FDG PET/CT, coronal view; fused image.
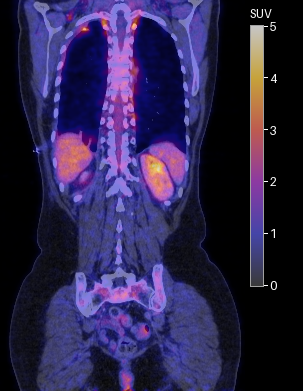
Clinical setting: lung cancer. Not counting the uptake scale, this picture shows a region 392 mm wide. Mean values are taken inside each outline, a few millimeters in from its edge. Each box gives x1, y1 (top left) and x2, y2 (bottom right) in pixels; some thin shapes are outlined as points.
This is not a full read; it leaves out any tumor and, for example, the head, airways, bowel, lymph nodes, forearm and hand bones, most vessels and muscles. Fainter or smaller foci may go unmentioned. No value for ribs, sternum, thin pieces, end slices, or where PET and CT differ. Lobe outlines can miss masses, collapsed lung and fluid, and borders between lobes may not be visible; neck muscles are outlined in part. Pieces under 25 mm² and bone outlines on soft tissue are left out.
The plane lies in the back part of the trunk.
On this slice:
- Left kidney: x1=140 y1=155 x2=173 y2=199; SUVmean about 3.0
- Right kidney: x1=80 y1=171 x2=87 y2=180
- Liver: x1=55 y1=133 x2=91 y2=182; SUVmean about 2.7
- Left lower lobe: x1=133 y1=61 x2=184 y2=152; SUVmean about 0.7
- Right lower lobe: x1=57 y1=63 x2=106 y2=150; SUVmean about 0.7
- Left upper lobe: x1=133 y1=17 x2=181 y2=75; SUVmean about 0.6
- Right upper lobe: x1=62 y1=23 x2=106 y2=77; SUVmean about 0.6
- Spleen: x1=149 y1=142 x2=183 y2=184; SUVmean about 2.2
- Aorta: x1=135 y1=68 x2=138 y2=75
- Left deep back muscles: x1=122 y1=185 x2=158 y2=268 and x1=126 y1=0 x2=136 y2=6; SUVmean about 0.6
- Right deep back muscles: x1=78 y1=185 x2=115 y2=277 and x1=97 y1=0 x2=111 y2=8; SUVmean about 0.7
- Left gluteus maximus: x1=169 y1=282 x2=216 y2=390; SUVmean about 0.6
- Right gluteus maximus: x1=41 y1=285 x2=89 y2=390; SUVmean about 0.6
- Left gluteus medius: x1=163 y1=269 x2=174 y2=298; SUVmean about 0.8
- Right gluteus medius: x1=71 y1=282 x2=75 y2=294
- Left ilium: x1=151 y1=264 x2=165 y2=311; SUVmean about 1.6
- Right ilium: x1=76 y1=272 x2=91 y2=316; SUVmean about 1.2
- Sacrum: x1=87 y1=268 x2=153 y2=312; SUVmean about 1.5
- Left scapula: outline 188,0 201,0 193,8 188,24 190,45 198,70 198,87 194,94 191,92 193,67 188,34 179,22 179,19 187,16 192,8 192,4; SUVmean about 0.9
- Right scapula: outline 36,1 38,1 39,3 47,4 48,7 45,11 45,17 51,26 55,28 59,27 59,29 52,34 48,43 47,91 45,95 43,95 43,87 46,77 46,56 49,33 44,22 43,14 34,6 34,3; SUVmean about 0.7
- Vertebrae (parts of 17 levels): x1=111 y1=3 x2=129 y2=12 and x1=124 y1=9 x2=139 y2=19 and x1=100 y1=11 x2=115 y2=22 and x1=126 y1=21 x2=129 y2=31 and x1=110 y1=22 x2=115 y2=31 and x1=113 y1=37 x2=118 y2=49 and x1=122 y1=38 x2=129 y2=49 and x1=110 y1=50 x2=129 y2=62 and x1=110 y1=63 x2=129 y2=75 and x1=110 y1=78 x2=129 y2=90 and x1=110 y1=91 x2=115 y2=99 and x1=121 y1=91 x2=127 y2=101 and x1=109 y1=104 x2=113 y2=112 and x1=123 y1=106 x2=126 y2=113 and x1=106 y1=117 x2=112 y2=127 and x1=123 y1=119 x2=127 y2=127 and x1=106 y1=131 x2=114 y2=149 and x1=121 y1=133 x2=127 y2=148 and x1=121 y1=149 x2=129 y2=172 and x1=105 y1=150 x2=117 y2=175 and x1=105 y1=168 x2=110 y2=180 and x1=126 y1=168 x2=138 y2=180 and x1=111 y1=178 x2=126 y2=194 and x1=127 y1=187 x2=131 y2=195 and x1=105 y1=188 x2=110 y2=195 and x1=116 y1=198 x2=123 y2=210 and x1=116 y1=220 x2=121 y2=230 and x1=116 y1=239 x2=120 y2=252 and x1=115 y1=255 x2=120 y2=263; SUVmean about 1.7
- Right ribs: x1=76 y1=13 x2=99 y2=25 and x1=103 y1=24 x2=108 y2=29 and x1=65 y1=31 x2=72 y2=38 and x1=107 y1=36 x2=111 y2=43 and x1=60 y1=46 x2=64 y2=52 and x1=108 y1=48 x2=111 y2=56 and x1=107 y1=59 x2=110 y2=67 and x1=57 y1=61 x2=61 y2=69 and x1=107 y1=73 x2=109 y2=82 and x1=55 y1=76 x2=59 y2=85 and x1=105 y1=87 x2=109 y2=95 and x1=54 y1=93 x2=58 y2=100 and x1=102 y1=101 x2=107 y2=108 and x1=54 y1=108 x2=56 y2=116 and x1=100 y1=117 x2=104 y2=123 and x1=51 y1=131 x2=54 y2=141 and x1=101 y1=137 x2=104 y2=142 and x1=53 y1=157 x2=54 y2=165 and x1=99 y1=159 x2=104 y2=167 and x1=59 y1=183 x2=62 y2=190 and x1=74 y1=196 x2=80 y2=200
- Left ribs: outline 140,11 145,11 146,13 161,18 164,21 164,25 153,18 141,15 and x1=131 y1=23 x2=136 y2=28 and x1=171 y1=33 x2=176 y2=40 and x1=130 y1=36 x2=132 y2=43 and x1=177 y1=49 x2=181 y2=57 and x1=130 y1=49 x2=131 y2=55 and x1=180 y1=66 x2=184 y2=73 and x1=183 y1=82 x2=186 y2=90 and x1=129 y1=90 x2=131 y2=97 and x1=184 y1=99 x2=188 y2=107 and x1=127 y1=103 x2=132 y2=110 and x1=184 y1=116 x2=187 y2=124 and x1=130 y1=118 x2=134 y2=125 and x1=185 y1=136 x2=188 y2=144 and x1=130 y1=138 x2=134 y2=143 and x1=132 y1=158 x2=136 y2=164 and x1=185 y1=160 x2=187 y2=170 and x1=179 y1=187 x2=181 y2=195 and x1=165 y1=200 x2=169 y2=204
Increased uptake in or close to the left kidney lies at x1=151 y1=164 x2=159 y2=170; peak SUV 4.7 in this picture.